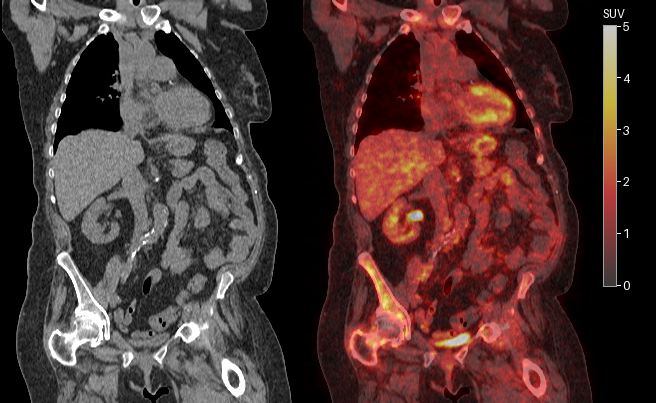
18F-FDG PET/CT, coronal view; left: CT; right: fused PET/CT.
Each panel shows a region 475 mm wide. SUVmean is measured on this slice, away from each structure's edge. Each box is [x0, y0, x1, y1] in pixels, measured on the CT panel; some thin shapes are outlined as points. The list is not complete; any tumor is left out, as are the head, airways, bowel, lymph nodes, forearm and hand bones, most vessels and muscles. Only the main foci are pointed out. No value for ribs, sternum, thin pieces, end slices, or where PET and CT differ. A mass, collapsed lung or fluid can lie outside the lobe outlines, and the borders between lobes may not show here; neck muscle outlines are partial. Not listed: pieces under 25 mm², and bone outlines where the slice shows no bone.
The plane lies in the middle of the trunk.
The urinary bladder is at [128, 334, 168, 346], peak over SUV 5, where the scale ends. The right kidney is at [82, 197, 118, 243], SUVmean about 2.3. Liver, [53, 129, 144, 220] and [156, 135, 176, 141], SUVmean about 2.0. The right lower lobe is at [53, 105, 121, 151], SUVmean about 0.5. The right middle lobe is at [63, 88, 119, 111], SUVmean about 0.6. The left upper lobe is at outline 157,32 175,36 198,62 212,86 215,98 222,105 222,110 231,130 223,126 214,126 216,111 213,101 201,89 185,78 179,72 173,60 157,48, SUVmean about 0.4. Right upper lobe, [66, 34, 118, 95], SUVmean about 0.5. The pancreas is at [173, 159, 192, 175], SUVmean about 2.2. Stomach, [165, 137, 194, 156], SUVmean about 2.4; in or next to it: peak SUV 4.1 in this picture. Myocardium outline 171,84 187,84 198,90 205,97 210,109 210,117 206,123 192,128 169,128 159,123 159,114 165,120 176,124 197,122 204,115 202,101 190,91 185,91 184,89 173,93 164,91 166,86: SUVmean about 2.5. Left atrium: [154, 99, 158, 111]. Right atrium [120, 94, 148, 126]: SUVmean about 1.4. Left ventricle [157, 90, 203, 123]: SUVmean about 2.3. Aorta [147, 202, 167, 239] and [133, 43, 154, 68] and [143, 81, 158, 93]: SUVmean about 1.3. Left external iliac artery at [184, 306, 189, 310]. Right iliac artery at outline 143,236 148,241 135,251 130,271 122,282 122,272 127,257 131,254 134,242. Right external iliac artery at [115, 294, 119, 301]. Left external iliac or femoral vein: [182, 309, 189, 320]. Right external iliac vein: [109, 296, 115, 308]. The right common iliac vein is at [129, 242, 133, 248]. Inferior vena cava, [122, 165, 146, 237] and [124, 120, 142, 141], SUVmean about 1.4. Portal and splenic vein at [171, 169, 173, 173]. Pulmonary artery, [150, 56, 173, 80], SUVmean about 1.1. Right gluteus maximus, [61, 381, 70, 396], SUVmean about 0.6. Right gluteus medius [49, 270, 64, 329]: SUVmean about 0.7. Left gluteus minimus: [223, 307, 227, 312]. Right gluteus minimus outline 65,274 72,281 75,301 69,318 57,329 56,324 63,316 66,300 68,299: SUVmean about 0.7. Left iliopsoas, outline 216,285 217,293 215,294 214,310 217,315 217,325 222,332 224,341 222,359 219,363 216,361 214,347 209,336 191,318 190,309 188,308 193,302 201,304 212,293, SUVmean about 1.2. Right iliopsoas, [80, 259, 120, 306], SUVmean about 1.1. Left hip bone around the acetabulum, [173, 322, 198, 342], SUVmean about 1.9. Left ilium [216, 272, 233, 299]: SUVmean about 2.0. The left pubic bone is at [153, 343, 167, 365]. Right ilium and acetabulum outline 62,251 69,255 86,288 98,305 104,309 109,321 109,338 100,338 98,340 101,333 98,324 91,320 79,320 75,316 75,309 79,305 75,287 68,272 57,261 57,257: SUVmean about 2.5. Right inferior pubic (ischiopubic) ramus: [123, 351, 133, 366]. The left clavicle is at [141, 6, 159, 23], SUVmean about 1.9. Right clavicle, [99, 9, 123, 21], SUVmean about 1.4. Left femur, [221, 358, 244, 396], SUVmean about 1.4. The right femur is at [48, 315, 101, 365], SUVmean about 1.4. Right humerus, [31, 0, 45, 10], SUVmean about 1.8. The right ribs are at [98, 24, 108, 33] and [86, 39, 92, 44] and [73, 56, 79, 65] and [65, 75, 69, 83] and [60, 94, 64, 102] and [55, 109, 60, 117] and [51, 124, 55, 134] and [49, 146, 52, 155] and [49, 169, 52, 175] and [51, 195, 54, 201]. Left ribs at [162, 21, 170, 33] and [174, 34, 181, 40] and [190, 51, 197, 57] and [204, 67, 209, 78] and [215, 90, 219, 98] and [225, 109, 231, 117] and [232, 129, 237, 138] and [237, 154, 241, 164].
Increased uptake in or close to the urinary bladder lies at [140, 334, 166, 346]; peak over SUV 5, where the scale ends. On PET there is increased uptake at [107, 212, 120, 220], in or next to the right kidney (peak over SUV 5, where the scale ends).